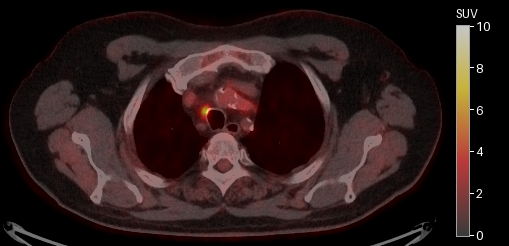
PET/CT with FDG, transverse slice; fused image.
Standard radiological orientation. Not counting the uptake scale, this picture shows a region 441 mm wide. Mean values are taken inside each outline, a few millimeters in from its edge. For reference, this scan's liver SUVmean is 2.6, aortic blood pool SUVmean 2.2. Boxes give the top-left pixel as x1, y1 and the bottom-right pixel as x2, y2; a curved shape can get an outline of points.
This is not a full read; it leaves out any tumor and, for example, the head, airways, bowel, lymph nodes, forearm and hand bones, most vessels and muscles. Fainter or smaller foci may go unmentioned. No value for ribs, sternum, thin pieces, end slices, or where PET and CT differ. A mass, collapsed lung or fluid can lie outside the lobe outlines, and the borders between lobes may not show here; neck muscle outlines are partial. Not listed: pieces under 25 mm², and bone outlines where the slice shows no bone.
The slice passes through the chest.
Left lower lobe: x1=263 y1=165 x2=287 y2=173. Left upper lobe, x1=242 y1=64 x2=324 y2=170, SUVmean 0.8, well below the liver. Right upper lobe, x1=134 y1=81 x2=205 y2=176, SUVmean 0.8, well below the liver. Left deep back muscles x1=228 y1=179 x2=264 y2=204: SUVmean 0.9. Right deep back muscles, x1=182 y1=180 x2=219 y2=206, SUVmean 0.9. Left scapula at outline 374,135 379,135 381,141 367,152 353,177 352,200 346,200 347,186 338,181 317,187 310,199 306,198 321,181 336,178 355,168 362,158 365,139. The right scapula is at outline 73,133 85,134 96,166 105,174 116,174 133,184 140,199 121,179 110,179 102,187 99,201 94,201 91,194 97,184 96,171 85,149 73,141, SUVmean 0.7. Sternum: x1=196 y1=45 x2=254 y2=71. Vertebrae (parts of two levels) x1=211 y1=133 x2=236 y2=145 and x1=202 y1=144 x2=252 y2=192: SUVmean 1.1. Right ribs: x1=165 y1=69 x2=185 y2=93 and x1=124 y1=86 x2=143 y2=134 and x1=137 y1=170 x2=168 y2=187. Left ribs: outline 306,69 319,81 328,98 329,110 326,110 320,102 and x1=241 y1=151 x2=248 y2=162 and x1=288 y1=161 x2=321 y2=183.
There is a focus of increased uptake in the chest, right of the midline (peak SUV 7.4 in this picture), at x1=200 y1=105 x2=209 y2=117.